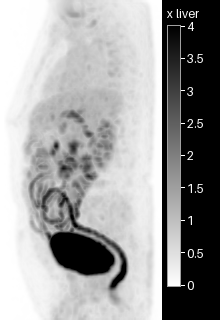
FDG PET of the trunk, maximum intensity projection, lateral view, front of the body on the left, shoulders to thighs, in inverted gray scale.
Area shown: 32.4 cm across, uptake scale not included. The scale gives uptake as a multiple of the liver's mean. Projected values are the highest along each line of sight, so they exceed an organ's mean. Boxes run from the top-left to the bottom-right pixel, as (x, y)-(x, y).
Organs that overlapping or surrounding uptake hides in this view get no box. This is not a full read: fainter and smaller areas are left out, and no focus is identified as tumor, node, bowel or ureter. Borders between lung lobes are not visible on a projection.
Visible uptake, head to foot:
Heart: (38, 64)-(103, 105); peak uptake 1.2 times the liver's mean
Liver: (27, 85)-(123, 153); projected value about 1.1 x the liver's mean
Urinary bladder: (46, 217)-(111, 278); peak over 4 x liver, where the scale ends
Kidney region: (82, 117)-(119, 173); peak uptake 2.8 times the liver's mean
A focus of increased uptake lies at the level of the abdomen, at (83, 130)-(92, 138); peak uptake 2.9 times the liver's mean. There is a focus of increased uptake at the level of the lower neck or upper chest (peak uptake 1.5 times the liver's mean), at (67, 12)-(79, 18).
Further areas of uptake project over the abdomen or pelvis at (100, 234)-(127, 290), (57, 192)-(74, 222), (56, 159)-(73, 180), (41, 187)-(62, 205), (42, 210)-(69, 228) and (67, 139)-(79, 155); brightest of these: peak over 4 x liver, where the scale ends.